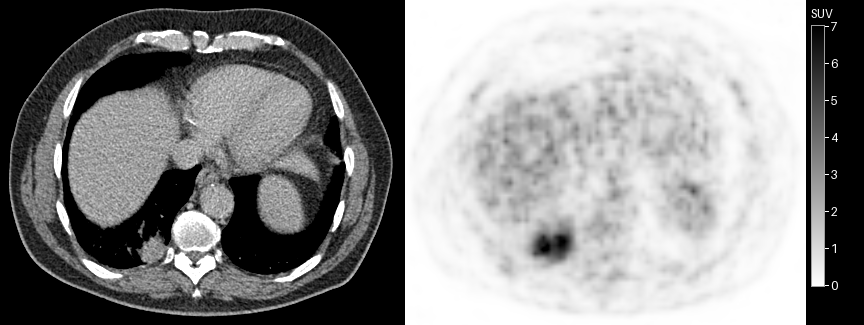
FDG PET/CT, axial view; left: CT; right: PET, darker meaning more uptake.
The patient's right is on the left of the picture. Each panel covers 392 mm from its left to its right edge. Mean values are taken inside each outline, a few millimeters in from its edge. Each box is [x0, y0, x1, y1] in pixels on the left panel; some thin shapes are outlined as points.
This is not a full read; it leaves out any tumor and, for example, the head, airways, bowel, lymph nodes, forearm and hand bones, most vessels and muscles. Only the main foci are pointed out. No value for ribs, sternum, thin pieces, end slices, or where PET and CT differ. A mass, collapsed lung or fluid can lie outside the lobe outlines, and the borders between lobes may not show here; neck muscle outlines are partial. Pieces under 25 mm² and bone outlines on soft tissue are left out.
Level of the lung bases and upper abdomen.
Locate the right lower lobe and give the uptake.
Outline 196,165 200,167 189,195 173,214 167,242 166,232 159,227 156,218 153,221 155,229 146,229 144,234 148,223 144,217 137,218 138,214 145,213 145,207 151,210 146,204 164,174 192,170 and outline 74,114 75,121 67,137 64,172 75,209 85,224 94,229 93,238 79,237 83,243 91,241 89,247 79,241 64,199 62,159 68,125 and outline 133,219 135,230 129,239 127,235 120,244 113,238 110,242 107,239 105,247 102,246 101,240 97,248 95,242 98,239 104,240 112,230 115,231 119,228 123,230 127,226 125,224 130,223 and [101, 248, 140, 267] and [109, 245, 116, 251]; SUVmean 0.9, below the liver.
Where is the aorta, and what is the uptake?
At [199, 183, 233, 216]; SUVmean 1.7, below the liver.
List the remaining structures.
Left deep back muscles: [201, 271, 255, 296]; SUVmean 0.8
Right atrium: [182, 106, 215, 147]; SUVmean 1.6, below the liver
Sternum: [195, 37, 224, 52]
Left upper lobe: [327, 117, 340, 149]
Liver: [67, 88, 180, 227] and [287, 154, 306, 165]; SUVmean 2.1
Inferior vena cava: [171, 139, 203, 169]; SUVmean 1.4, below the liver
Right deep back muscles: [133, 270, 189, 293]; SUVmean 0.8
Right ribs: [64, 79, 81, 115] and [54, 143, 61, 176] and [57, 200, 69, 232] and [165, 248, 174, 262] and [84, 259, 119, 276]
Left ribs: [328, 82, 343, 116] and [345, 148, 353, 173] and [333, 200, 343, 230] and [215, 250, 220, 260] and [276, 254, 320, 281]
Spleen: [257, 174, 304, 232]; SUVmean 2.2, similar to the liver
Left ventricle: [257, 88, 306, 141]; SUVmean 1.3, below the liver
Right ventricle: [191, 65, 287, 135]; SUVmean 1.6, below the liver
Myocardium: [227, 80, 313, 169]; SUVmean 1.5, below the liver
Vertebrae (parts of two levels): [174, 211, 214, 232] and [192, 248, 207, 250] and [175, 254, 188, 261] and [202, 258, 213, 261] and [174, 259, 214, 283]
Left lower lobe: [222, 165, 344, 273]; SUVmean 0.5, well below the liver
Right middle lobe: outline 170,53 183,54 187,61 176,59 165,64 141,84 119,87 99,95 84,109 74,113 80,91 100,68 120,57; SUVmean 0.3, well below the liver
There is a focus of increased uptake in the chest, right of the midline, next to the right lower lobe (peak above SUV 7, the top of the scale), at [127, 224, 168, 261].